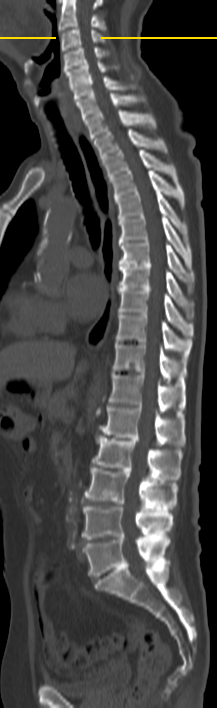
Sagittal CT along the spine; the yellow line, broken over the vertebra, marks the level of the next picture.
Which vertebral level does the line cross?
The line runs through the body of C3.
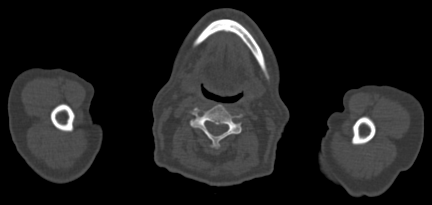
Axial CT, bone window.
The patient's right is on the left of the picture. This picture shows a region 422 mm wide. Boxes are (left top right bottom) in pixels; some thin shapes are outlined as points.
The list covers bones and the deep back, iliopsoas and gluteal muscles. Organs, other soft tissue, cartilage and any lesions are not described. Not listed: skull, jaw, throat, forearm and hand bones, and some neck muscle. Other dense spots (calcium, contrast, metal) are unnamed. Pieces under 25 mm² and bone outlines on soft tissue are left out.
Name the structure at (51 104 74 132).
Right humerus.
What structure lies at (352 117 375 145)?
Left humerus.
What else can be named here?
C3 vertebra: (190 105 241 149)